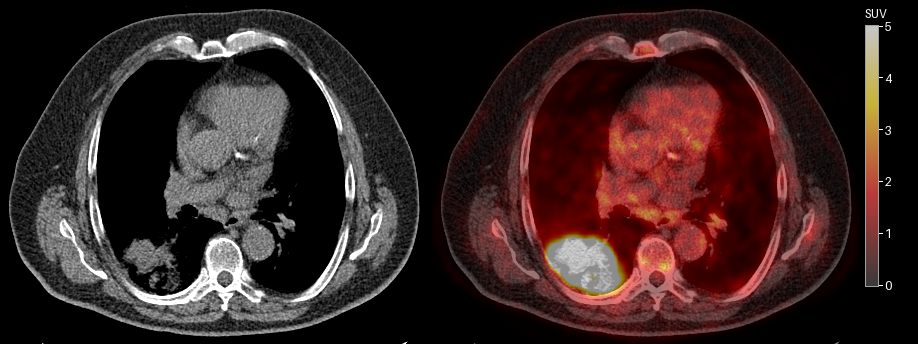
[18F]FDG PET/CT, axial slice; left: CT; right: fused PET/CT.
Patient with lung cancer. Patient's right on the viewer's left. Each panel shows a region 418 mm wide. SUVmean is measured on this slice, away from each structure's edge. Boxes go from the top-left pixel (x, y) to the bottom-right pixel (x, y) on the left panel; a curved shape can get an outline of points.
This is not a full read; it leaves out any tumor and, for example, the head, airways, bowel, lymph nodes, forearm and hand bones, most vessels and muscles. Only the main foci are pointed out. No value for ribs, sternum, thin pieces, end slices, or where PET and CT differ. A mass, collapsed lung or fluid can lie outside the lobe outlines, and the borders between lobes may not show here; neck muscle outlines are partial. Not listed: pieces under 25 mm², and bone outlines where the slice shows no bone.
Chest.
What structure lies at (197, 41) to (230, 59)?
Sternum.
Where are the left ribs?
At (313, 73) to (340, 133) and (345, 165) to (353, 202) and outline (344, 230) (346, 238) (340, 258) (322, 288) (310, 297) (292, 300) (292, 297) (305, 292) (321, 277) and (243, 270) to (249, 281).
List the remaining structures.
Right atrium: (174, 114) to (193, 158); SUVmean 2.0
Left lower lobe: (251, 219) to (336, 293); SUVmean 0.8
Vertebrae (parts of two levels): (192, 239) to (259, 301) and (219, 293) to (231, 302); SUVmean 1.9
Right middle lobe: outline (180, 63) (216, 63) (218, 67) (191, 88) (179, 108) (173, 129) (175, 161) (171, 164) (162, 114) (174, 91)
Left scapula: outline (378, 211) (381, 212) (381, 221) (377, 231) (370, 237) (364, 250) (354, 258) (350, 258) (363, 245) (371, 229) (371, 219)
Left deep back muscles: (231, 296) to (265, 313); SUVmean 0.7
Right lower lobe: (171, 212) to (221, 255) and (113, 208) to (166, 240); SUVmean 1.1
Pulmonary artery: (171, 183) to (222, 205) and (285, 220) to (293, 227); SUVmean 1.7
Right deep back muscles: (183, 294) to (219, 313); SUVmean 0.9
Right scapula: outline (62, 221) (65, 221) (72, 230) (84, 261) (94, 270) (102, 271) (106, 275) (105, 278) (92, 272) (81, 261) (72, 240) (60, 231) (59, 226)
Right ribs: (90, 122) to (99, 176) and (91, 198) to (102, 240) and outline (203, 268) (206, 278) (181, 302) (159, 303) (134, 293) (134, 289) (150, 296) (181, 293) (197, 282) (202, 276)
Right upper lobe: (97, 62) to (184, 239); SUVmean 0.8
Aorta: (191, 129) to (230, 167) and (242, 225) to (275, 261); SUVmean 1.6
Right ventricle: (202, 82) to (256, 141); SUVmean 1.4
Myocardium: (248, 85) to (288, 145); SUVmean 1.7
Left ventricle: (266, 105) to (273, 115)
Left upper lobe: (240, 49) to (344, 233); SUVmean 0.8
Increased uptake in the chest, right of the midline, next to a right rib and the right lower lobe covers (113, 235) to (192, 294) (peak above SUV 5, the top of the scale).